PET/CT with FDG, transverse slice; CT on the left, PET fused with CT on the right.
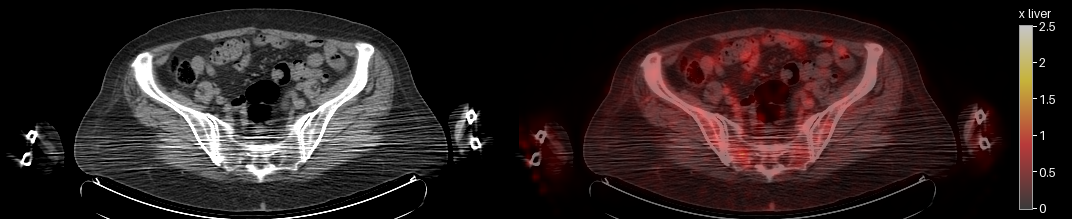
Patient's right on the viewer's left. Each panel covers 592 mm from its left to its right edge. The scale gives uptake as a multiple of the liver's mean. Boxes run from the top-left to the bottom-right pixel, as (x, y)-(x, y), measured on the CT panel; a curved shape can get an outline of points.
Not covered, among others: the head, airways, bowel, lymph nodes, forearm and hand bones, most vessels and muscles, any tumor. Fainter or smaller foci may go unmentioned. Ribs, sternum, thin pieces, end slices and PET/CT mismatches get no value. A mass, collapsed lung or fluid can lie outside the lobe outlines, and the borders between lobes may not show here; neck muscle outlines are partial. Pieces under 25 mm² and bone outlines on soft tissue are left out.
Pelvic level.
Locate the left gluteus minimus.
Outline (370, 78) (372, 80) (372, 87) (369, 93) (356, 102) (342, 107) (344, 102) (358, 94) (365, 87).
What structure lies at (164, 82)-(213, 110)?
Right iliopsoas, mean uptake 0.3 times the liver's.
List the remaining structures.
Right gluteus medius: outline (131, 92) (139, 94) (152, 105) (182, 121) (194, 140) (189, 141) (162, 128) (141, 123) (128, 102); mean uptake 0.4 times the liver's
Right gluteus minimus: (147, 97)-(165, 107)
Left gluteus medius: outline (379, 64) (386, 67) (391, 78) (388, 107) (380, 114) (357, 120) (327, 136) (329, 125) (341, 112) (373, 92); mean uptake 0.3 times the liver's
Right iliac artery: (213, 89)-(219, 94)
Right deep back muscles: (232, 169)-(254, 180)
Right iliac vein: (216, 96)-(223, 103)
Left iliac vein: (292, 98)-(305, 108)
Right gluteus maximus: (154, 134)-(222, 179); mean uptake 0.3 times the liver's
Left gluteus maximus: outline (364, 123) (373, 125) (379, 137) (375, 143) (315, 176) (304, 178) (300, 175) (330, 142); mean uptake 0.3 times the liver's
Right ilium: outline (143, 53) (150, 54) (152, 79) (164, 94) (210, 119) (215, 134) (217, 163) (201, 147) (185, 118) (150, 96) (139, 85) (133, 64); mean uptake 0.6 times the liver's
Left ilium: outline (358, 43) (368, 44) (373, 48) (367, 62) (365, 83) (356, 94) (336, 108) (321, 139) (303, 161) (301, 129) (310, 113) (340, 95) (354, 80) (360, 57) (356, 47); mean uptake 0.5 times the liver's
Left iliac artery: (294, 86)-(306, 96)
Left iliopsoas: (300, 73)-(354, 105); mean uptake 0.3 times the liver's
Sacrum: outline (207, 113) (229, 125) (233, 140) (256, 146) (282, 142) (289, 135) (290, 125) (308, 113) (299, 129) (302, 160) (296, 165) (296, 169) (277, 169) (266, 173) (260, 181) (247, 170) (246, 166) (251, 161) (248, 155) (242, 155) (237, 166) (227, 170) (223, 162) (218, 162) (215, 125); mean uptake 0.6 times the liver's